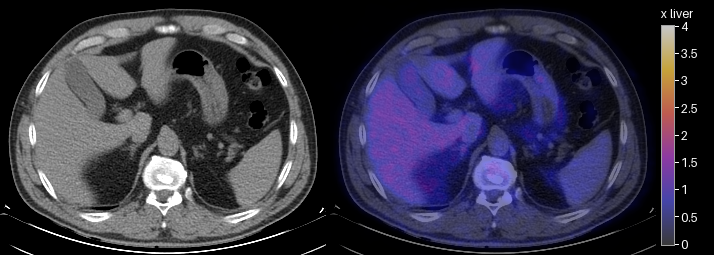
PET/CT with FDG, axial slice; left: CT; right: fused PET/CT.
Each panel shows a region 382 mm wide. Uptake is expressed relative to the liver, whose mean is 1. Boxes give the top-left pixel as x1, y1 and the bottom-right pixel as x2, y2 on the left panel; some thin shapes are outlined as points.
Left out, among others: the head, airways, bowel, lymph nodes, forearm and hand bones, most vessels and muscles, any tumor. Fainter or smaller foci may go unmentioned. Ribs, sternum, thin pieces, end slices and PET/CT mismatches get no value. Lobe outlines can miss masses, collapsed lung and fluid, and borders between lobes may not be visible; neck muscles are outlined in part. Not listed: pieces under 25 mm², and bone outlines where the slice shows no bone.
Abdominal level.
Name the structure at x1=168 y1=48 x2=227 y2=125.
Stomach, mean uptake 0.6 times the liver's.
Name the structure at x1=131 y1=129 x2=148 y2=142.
Inferior vena cava.
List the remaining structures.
Right adrenal gland: x1=128 y1=144 x2=139 y2=159
Aorta: x1=158 y1=132 x2=179 y2=155; mean uptake 0.6 times the liver's
Left deep back muscles: x1=169 y1=206 x2=217 y2=234; mean uptake 0.3 times the liver's
Left ribs: x1=275 y1=68 x2=286 y2=86 and x1=290 y1=122 x2=296 y2=143 and x1=277 y1=163 x2=290 y2=188 and x1=224 y1=210 x2=257 y2=222
Right deep back muscles: x1=110 y1=207 x2=159 y2=233; mean uptake 0.3 times the liver's
Right ribs: x1=36 y1=73 x2=48 y2=95 and x1=30 y1=125 x2=35 y2=145 and x1=39 y1=173 x2=56 y2=198 and x1=83 y1=213 x2=111 y2=221
Spleen: x1=227 y1=130 x2=281 y2=206; mean uptake 0.6 times the liver's
Vertebrae (parts of two levels): x1=144 y1=158 x2=185 y2=189 and x1=172 y1=192 x2=180 y2=198 and x1=149 y1=194 x2=154 y2=197 and x1=147 y1=198 x2=180 y2=214
Gallbladder: x1=66 y1=60 x2=104 y2=114; mean uptake 0.9 times the liver's
Left adrenal gland: x1=192 y1=147 x2=202 y2=157
Liver: x1=35 y1=68 x2=152 y2=205 and x1=140 y1=38 x2=175 y2=104 and x1=79 y1=53 x2=134 y2=99; mean uptake on this slice 1.0 times the whole liver's mean
Portal and splenic vein: x1=116 y1=109 x2=131 y2=122